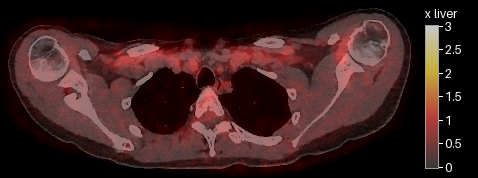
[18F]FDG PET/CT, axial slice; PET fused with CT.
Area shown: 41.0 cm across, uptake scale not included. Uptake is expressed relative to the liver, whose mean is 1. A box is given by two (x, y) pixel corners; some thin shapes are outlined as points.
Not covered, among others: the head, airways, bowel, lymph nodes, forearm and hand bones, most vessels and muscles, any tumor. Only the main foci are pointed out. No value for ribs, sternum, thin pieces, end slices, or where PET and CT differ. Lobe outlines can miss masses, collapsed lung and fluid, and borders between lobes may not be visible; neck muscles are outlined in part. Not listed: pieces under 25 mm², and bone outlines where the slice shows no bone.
The slice passes through the chest.
[{"structure": "left upper lobe", "location": "(219, 68)-(291, 136)", "uptake": "mean uptake 0.2 times the liver's"}, {"structure": "right upper lobe", "location": "(130, 68)-(198, 134)", "uptake": "mean uptake 0.2 times the liver's"}, {"structure": "left deep back muscles", "location": "(215, 135)-(239, 152)", "uptake": "mean uptake 0.3 times the liver's"}, {"structure": "right deep back muscles", "location": "(175, 132)-(205, 152)", "uptake": "mean uptake 0.4 times the liver's"}, {"structure": "left clavicle", "location": "(252, 37)-(281, 47)"}, {"structure": "right clavicle", "location": "(129, 43)-(162, 56)"}, {"structure": "left humerus", "location": "(347, 19)-(390, 65)", "uptake": "mean uptake 0.2 times the liver's"}, {"structure": "right humerus", "location": "(27, 35)-(68, 82)", "uptake": "mean uptake 0.3 times the liver's"}, {"structure": "left scapula", "location": "outline (345, 54) (351, 55) (364, 70) (352, 75) (328, 113) (301, 135) (295, 147) (293, 140) (332, 104) (338, 91) (336, 66) and (332, 35)-(338, 42)", "uptake": "mean uptake 0.6 times the liver's"}, {"structure": "right scapula", "location": "outline (69, 69) (85, 80) (86, 99) (93, 113) (109, 131) (126, 138) (131, 143) (131, 150) (121, 150) (88, 117) (66, 104) (64, 97) (69, 91) (58, 87) (58, 82) and (81, 51)-(86, 58)", "uptake": "mean uptake 0.4 times the liver's"}, {"structure": "vertebrae (parts of two levels)", "location": "(195, 90)-(222, 117) and (217, 121)-(228, 128) and outline (192, 123) (202, 124) (205, 129) (214, 130) (215, 127) (227, 129) (218, 132) (214, 137) (213, 156) (209, 154) (209, 144) (205, 135) (191, 126) and (229, 132)-(239, 142)", "uptake": "mean uptake 0.8 times the liver's"}, {"structure": "right ribs", "location": "(135, 73)-(151, 86) and (121, 98)-(131, 109) and (131, 126)-(142, 136)"}, {"structure": "left ribs", "location": "(257, 69)-(276, 79) and (286, 89)-(294, 99) and (291, 113)-(298, 125) and outline (229, 120) (257, 137) (277, 137) (279, 139) (271, 145) (243, 139) (230, 125)"}]